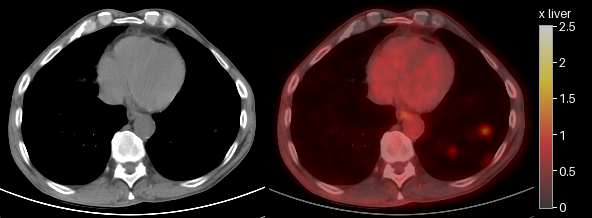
PET/CT with FDG, axial slice; CT on the left, PET fused with CT on the right.
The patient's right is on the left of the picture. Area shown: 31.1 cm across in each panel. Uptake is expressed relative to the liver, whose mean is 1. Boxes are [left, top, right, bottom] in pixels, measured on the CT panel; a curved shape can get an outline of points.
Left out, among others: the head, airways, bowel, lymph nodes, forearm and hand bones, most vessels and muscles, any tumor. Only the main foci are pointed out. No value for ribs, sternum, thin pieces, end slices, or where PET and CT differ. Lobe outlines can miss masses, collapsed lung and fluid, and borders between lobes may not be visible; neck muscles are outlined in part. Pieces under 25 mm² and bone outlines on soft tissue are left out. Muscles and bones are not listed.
The slice passes through the chest.
| Structure | Location | Uptake |
|---|---|---|
| left lower lobe | [145, 69, 239, 179] | mean uptake 0.2 times the liver's |
| right lower lobe | [22, 84, 126, 183] | mean uptake 0.2 times the liver's |
| left upper lobe | outline 168,29 176,29 193,38 211,52 222,68 203,73 186,83 189,78 188,60 167,32 | mean uptake 0.1 times the liver's |
| myocardium | outline 166,46 177,48 184,56 187,78 180,95 169,107 159,111 150,110 143,105 160,104 177,88 182,74 179,57 172,51 160,55 137,78 133,91 130,78 149,55 | - |
| left atrium | [134, 95, 143, 104] | - |
| right atrium | [96, 56, 129, 103] | mean uptake 0.8 times the liver's |
| left ventricle | [134, 52, 181, 104] | mean uptake 0.7 times the liver's |
| right ventricle | [108, 35, 166, 79] | mean uptake 0.7 times the liver's |
| aorta | [134, 115, 154, 138] | mean uptake 0.8 times the liver's |
| inferior vena cava | [99, 93, 116, 104] | - |